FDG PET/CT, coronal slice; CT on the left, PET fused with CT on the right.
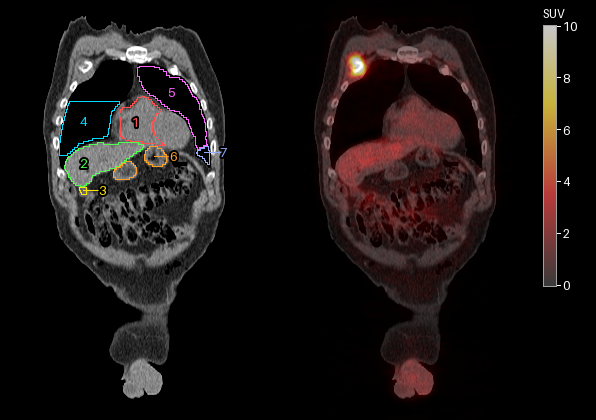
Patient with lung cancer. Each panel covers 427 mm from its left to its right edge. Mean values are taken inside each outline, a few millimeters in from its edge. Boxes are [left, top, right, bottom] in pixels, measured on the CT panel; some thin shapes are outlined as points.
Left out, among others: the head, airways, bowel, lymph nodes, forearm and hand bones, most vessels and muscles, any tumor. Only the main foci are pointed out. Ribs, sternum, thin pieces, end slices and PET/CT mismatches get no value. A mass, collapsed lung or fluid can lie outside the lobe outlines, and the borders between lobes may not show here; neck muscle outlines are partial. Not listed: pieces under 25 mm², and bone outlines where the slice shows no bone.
The plane lies in the front part of the trunk.
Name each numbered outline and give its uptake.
1: right ventricle, SUVmean about 1.5
2: liver, SUVmean about 2.3
3: gallbladder
4: right middle lobe, SUVmean about 0.3
5: left upper lobe, SUVmean about 0.3
6: stomach, SUVmean about 0.8
7: left lower lobe
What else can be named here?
Right lower lobe: [59, 156, 66, 166]
Right upper lobe: [70, 62, 132, 100]; SUVmean about 0.4
Myocardium: [153, 111, 190, 147]; SUVmean about 1.3
Left ventricle: [162, 116, 185, 143]; SUVmean about 1.4
Sternum: [125, 47, 147, 63]
Right ribs: [82, 62, 91, 72] and [70, 82, 75, 91] and [60, 99, 66, 108] and [56, 116, 61, 125] and [53, 137, 58, 147] and [57, 169, 62, 175]
Left ribs: [190, 82, 196, 93] and [200, 101, 205, 110] and [206, 118, 211, 128] and [210, 141, 215, 153] and [207, 171, 213, 175]
There is a focus of increased uptake in the chest, right of the midline, next to the right upper lobe (peak over SUV 10, where the scale ends), at [76, 52, 96, 78].